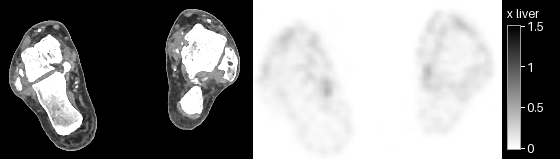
18F-FDG PET/CT, axial slice; left: CT; right: PET, darker meaning more uptake.
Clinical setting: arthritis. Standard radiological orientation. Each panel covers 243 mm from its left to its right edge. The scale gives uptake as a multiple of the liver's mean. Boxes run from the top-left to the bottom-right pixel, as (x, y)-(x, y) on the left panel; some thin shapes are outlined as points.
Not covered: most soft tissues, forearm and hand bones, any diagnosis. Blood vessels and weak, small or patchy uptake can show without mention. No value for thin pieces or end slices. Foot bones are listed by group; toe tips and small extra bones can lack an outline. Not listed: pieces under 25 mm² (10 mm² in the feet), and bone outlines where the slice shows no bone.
The slice passes through the ankles or feet.
Left fibula, (217, 48)-(238, 79), mean uptake 0.1 times the liver's. Right fibula: (14, 68)-(24, 88). Left tarsal bones, (180, 25)-(225, 114), mean uptake 0.1 times the liver's. Right tarsal bones (22, 35)-(81, 134): mean uptake 0.1 times the liver's.